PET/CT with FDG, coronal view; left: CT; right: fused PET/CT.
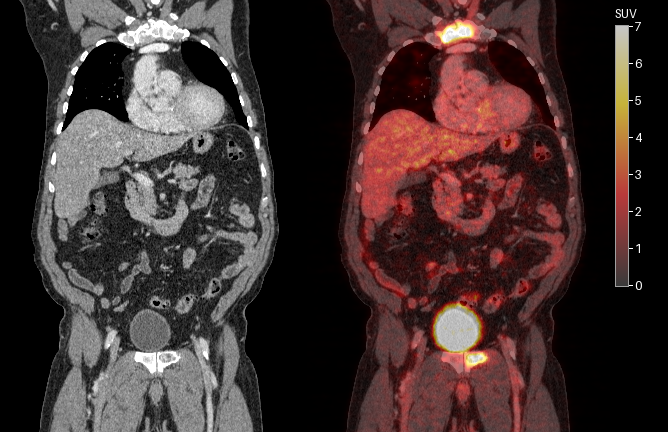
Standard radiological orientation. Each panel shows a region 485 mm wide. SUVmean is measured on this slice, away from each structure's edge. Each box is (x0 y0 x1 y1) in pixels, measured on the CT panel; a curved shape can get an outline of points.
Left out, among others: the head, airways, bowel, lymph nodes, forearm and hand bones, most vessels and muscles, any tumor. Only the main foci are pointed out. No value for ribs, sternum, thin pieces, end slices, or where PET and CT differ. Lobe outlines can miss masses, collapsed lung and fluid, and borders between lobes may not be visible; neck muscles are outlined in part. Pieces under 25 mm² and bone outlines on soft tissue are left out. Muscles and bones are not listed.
The plane lies in the middle of the trunk.
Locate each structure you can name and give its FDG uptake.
Urinary bladder, (130 312 169 350), peak above SUV 7, the top of the scale. The gallbladder is at (92 174 112 188). Liver (54 109 194 217): SUVmean 2.5. Right lower lobe: (62 116 72 128). The right middle lobe is at (66 79 127 119), SUVmean 0.6. Left upper lobe, outline 182,43 199,43 217,56 230,75 247,128 238,122 234,110 226,97 216,87 203,82 194,74 182,55, SUVmean 0.5. Right upper lobe, (75 43 129 79), SUVmean 0.5. Pancreas (137 183 157 214) and (172 163 193 179): SUVmean 1.9. The stomach is at (191 131 212 153), SUVmean 2.4. Myocardium, (168 83 225 130), SUVmean 2.3. Right atrium, (124 88 156 130), SUVmean 2.0. The left ventricle is at (185 88 218 123), SUVmean 1.8. Right ventricle (155 107 183 132): SUVmean 2.2. The aorta is at (134 54 162 108), SUVmean 1.7. Left external iliac or femoral artery at (199 337 209 359). Right external iliac or femoral artery at (104 330 115 348). Left femoral vein at (194 343 204 364). Right external iliac or femoral vein: (110 338 118 362). Portal and splenic vein (134 173 153 186) and (167 178 175 182) and (124 150 131 155): SUVmean 2.1. Junction of the right ventricular outflow tract and the main pulmonary artery, (158 69 180 98), SUVmean 1.7.
On PET there is increased uptake at (126 303 173 352), in or next to the urinary bladder (peak above SUV 7, the top of the scale).
Increased uptake at the edge of the sternum covers (130 22 165 43) (peak above SUV 7, the top of the scale). Focal uptake over the left pubic bone, at (159 353 179 365): peak above SUV 7, the top of the scale.